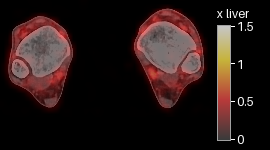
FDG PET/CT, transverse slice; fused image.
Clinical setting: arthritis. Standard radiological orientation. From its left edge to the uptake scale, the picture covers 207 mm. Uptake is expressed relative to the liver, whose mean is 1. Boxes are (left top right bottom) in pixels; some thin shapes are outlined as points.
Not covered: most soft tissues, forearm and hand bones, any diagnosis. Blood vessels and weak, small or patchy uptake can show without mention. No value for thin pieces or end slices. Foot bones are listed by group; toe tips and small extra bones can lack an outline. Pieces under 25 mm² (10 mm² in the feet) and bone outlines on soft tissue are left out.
Ankle or foot level.
Left fibula, (181 51 200 73), mean uptake 0.1 times the liver's. The right fibula is at (12 58 30 78), mean uptake 0.1 times the liver's. The left tibia is at (138 22 195 72), mean uptake 0.1 times the liver's. Right tibia (15 25 69 77): mean uptake 0.1 times the liver's.